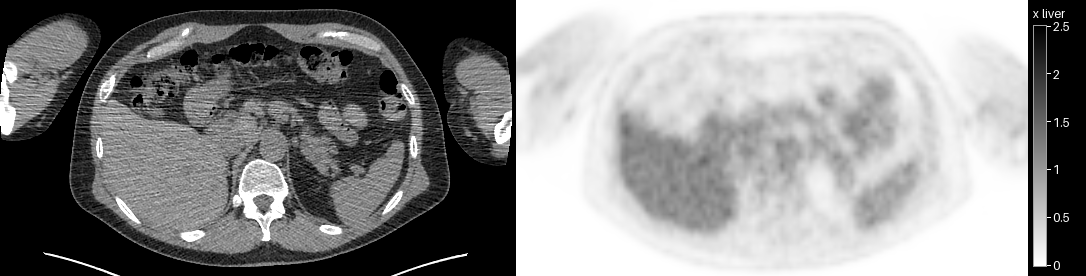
FDG PET/CT, transverse slice; CT on the left, PET in inverted gray scale on the right.
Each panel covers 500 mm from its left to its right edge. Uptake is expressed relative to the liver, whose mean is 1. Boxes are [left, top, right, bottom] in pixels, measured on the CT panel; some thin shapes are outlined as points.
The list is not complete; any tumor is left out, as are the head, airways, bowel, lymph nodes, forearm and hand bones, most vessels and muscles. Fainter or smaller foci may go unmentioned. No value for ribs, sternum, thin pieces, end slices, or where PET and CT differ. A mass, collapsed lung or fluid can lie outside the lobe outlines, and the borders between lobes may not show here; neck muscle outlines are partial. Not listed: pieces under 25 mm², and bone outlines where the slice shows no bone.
Abdomen.
[{"structure": "gallbladder", "location": "[143, 105, 168, 120]"}, {"structure": "liver", "location": "[101, 96, 258, 230]", "uptake": "mean uptake on this slice 1.0 times the whole liver's mean"}, {"structure": "pancreas", "location": "[304, 137, 331, 167] and [275, 102, 287, 112]"}, {"structure": "spleen", "location": "[328, 142, 403, 224]", "uptake": "mean uptake 0.8 times the liver's"}, {"structure": "stomach", "location": "[192, 64, 240, 101]", "uptake": "mean uptake 0.3 times the liver's"}, {"structure": "aorta", "location": "[259, 131, 287, 161]", "uptake": "mean uptake 0.9 times the liver's"}, {"structure": "inferior vena cava", "location": "[219, 136, 244, 156]", "uptake": "mean uptake 1.0 times the liver's"}, {"structure": "portal and splenic vein", "location": "[204, 119, 226, 133] and [302, 148, 315, 161] and [345, 164, 363, 172] and [325, 159, 335, 166]"}, {"structure": "left deep back muscles", "location": "[271, 219, 330, 248]", "uptake": "mean uptake 0.3 times the liver's"}, {"structure": "right deep back muscles", "location": "[206, 219, 260, 250]", "uptake": "mean uptake 0.3 times the liver's"}, {"structure": "left humerus", "location": "[494, 110, 511, 143]", "uptake": "mean uptake 0.5 times the liver's"}, {"structure": "right humerus", "location": "[0, 81, 15, 133]", "uptake": "mean uptake 0.1 times the liver's"}, {"structure": "vertebrae (parts of two levels)", "location": "[240, 160, 287, 213] and outline 272,211 276,211 280,216 272,219 268,225 270,238 263,239 264,234 260,223 254,218 248,218 246,214 259,212 265,215", "uptake": "mean uptake 0.7 times the liver's"}, {"structure": "right ribs", "location": "[100, 83, 113, 101] and [97, 138, 102, 156] and [234, 195, 240, 204] and [117, 197, 139, 222] and [181, 231, 203, 241]"}, {"structure": "left ribs", "location": "[401, 85, 413, 104] and [411, 135, 416, 156] and [383, 191, 402, 213] and [320, 225, 340, 233]"}]